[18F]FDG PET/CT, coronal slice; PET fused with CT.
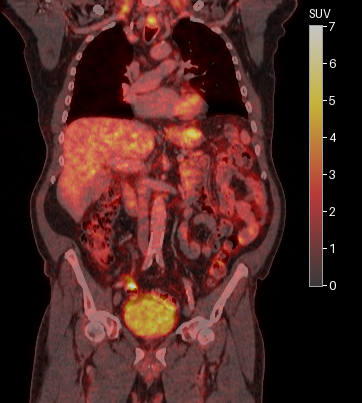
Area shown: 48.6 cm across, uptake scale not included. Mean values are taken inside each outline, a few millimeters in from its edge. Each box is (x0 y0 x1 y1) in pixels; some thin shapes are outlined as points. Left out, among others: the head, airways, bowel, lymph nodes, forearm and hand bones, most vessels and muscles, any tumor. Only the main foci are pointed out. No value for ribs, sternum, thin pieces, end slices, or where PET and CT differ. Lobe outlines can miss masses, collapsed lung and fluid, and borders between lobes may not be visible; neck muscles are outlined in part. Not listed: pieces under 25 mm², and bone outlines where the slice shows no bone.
The plane lies in the middle of the trunk.
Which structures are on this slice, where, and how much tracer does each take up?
Anatomy and uptake:
- Urinary bladder: (124 304 172 336); peak SUV 5.5 in this picture
- Liver: (56 118 154 220); SUVmean about 2.8
- Left lower lobe: (242 114 246 117)
- Right lower lobe: (103 107 132 119)
- Right middle lobe: (67 90 128 123); SUVmean about 0.5
- Left upper lobe: (173 19 246 115); SUVmean about 0.5
- Right upper lobe: (72 26 131 98); SUVmean about 0.5
- Pancreas: (188 152 201 164); SUVmean about 2.4
- Spleen: (241 131 249 143)
- Stomach: (168 127 203 149); SUVmean about 3.5; in or next to it: peak SUV 5.8 in this picture
- Left thyroid lobe: (157 13 161 21)
- Right thyroid lobe: (137 17 144 27)
- Myocardium: (181 94 203 119); SUVmean about 2.9
- Left atrium: (136 88 182 117); SUVmean about 1.7
- Aorta: (149 195 165 248) and (150 43 170 59); SUVmean about 2.0
- Left iliac artery: (183 277 193 308)
- Left common iliac artery: (155 247 163 265); SUVmean about 1.4
- Right common iliac artery: (142 247 154 269)
- Right iliac artery: (115 281 121 286)
- Left external iliac or femoral vein: (183 304 191 316)
- Right iliac vein: (112 292 120 305)
- Inferior vena cava: (136 176 149 252) and (131 122 146 132); SUVmean about 1.9
- Portal and splenic vein: (106 156 144 170) and (176 156 183 160); SUVmean about 2.3
- Pulmonary artery: (131 60 175 91); SUVmean about 1.6
- Right gluteus medius: (61 274 66 282)
- Left gluteus minimus: (232 283 241 295) and (226 302 232 314)
- Right gluteus minimus: (68 266 80 306); SUVmean about 0.8
- Left iliopsoas: outline 230,274 230,282 227,288 213,304 207,316 194,314 198,300 218,287 223,282 223,279 and (208 336 224 361); SUVmean about 0.8
- Right iliopsoas: (82 268 109 310) and (76 337 90 355); SUVmean about 0.8
- Left ilium, acetabulum and superior pubic ramus: outline 241,262 247,270 246,275 241,276 236,281 235,286 225,298 219,318 215,321 204,323 197,330 194,338 184,340 176,333 178,326 194,317 201,317 206,321 211,318 213,307 228,288 237,266; SUVmean about 1.4
- Left pubic bone: (155 347 164 365)
- Right ilium and acetabulum: outline 68,249 74,251 95,310 106,311 116,317 119,322 120,333 118,335 108,336 104,327 102,329 99,323 89,320 85,314 84,292 70,262 65,258 65,253; SUVmean about 1.4
- Right pubic bone: (134 347 142 363)
- Left clavicle: (194 0 202 10)
- Right clavicle: (93 4 102 14)
- Left femur: (197 328 213 344); SUVmean about 1.0
- Right femur: (84 322 104 342); SUVmean about 0.9
- Right humerus: (45 0 50 1)
- Vertebra: (142 0 158 5)
- Right ribs: (102 22 114 31) and (85 36 93 40) and (76 52 81 59) and (70 67 75 74) and (68 82 73 89) and (65 96 70 104) and (62 111 67 121) and (59 133 62 143) and (59 156 62 164) and (51 176 55 183)
- Left ribs: (190 17 203 23) and (211 28 219 33) and (225 43 231 48) and (232 56 236 63) and (236 71 240 80) and (241 86 245 96) and (245 103 251 111) and (251 122 255 132) and (255 146 258 155) and (261 171 265 177)
Increased uptake in or close to the urinary bladder lies at (126 296 173 333) and (126 315 128 318); highest among them: peak SUV 5.6 in this picture.
There is a focus of increased uptake in the lower neck or upper chest, near the midline (peak SUV 5.1 in this picture), at (148 17 154 21). Focal uptake in the lower neck, right of the midline, at (122 6 127 12): peak SUV 4.6 in this picture.
There is increased uptake outside the named organs at (127 277 135 290) (peak over SUV 7, where the scale ends).